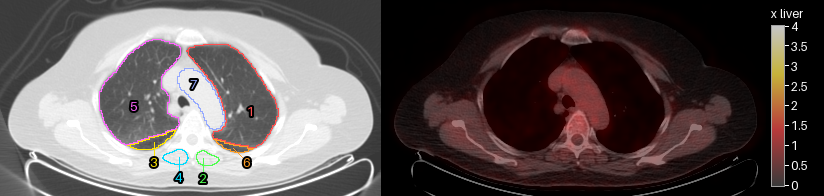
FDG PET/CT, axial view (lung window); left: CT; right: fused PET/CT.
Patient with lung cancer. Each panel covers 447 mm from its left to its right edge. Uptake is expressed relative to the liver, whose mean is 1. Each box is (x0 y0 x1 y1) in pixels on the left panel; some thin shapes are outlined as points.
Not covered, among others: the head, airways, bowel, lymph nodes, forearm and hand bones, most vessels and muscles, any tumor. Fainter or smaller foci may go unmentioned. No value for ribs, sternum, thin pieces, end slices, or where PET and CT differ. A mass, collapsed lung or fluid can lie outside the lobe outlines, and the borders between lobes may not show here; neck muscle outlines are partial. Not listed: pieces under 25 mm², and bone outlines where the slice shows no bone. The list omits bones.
Chest.
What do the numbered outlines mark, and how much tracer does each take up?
1: left upper lobe, mean uptake 0.2 times the liver's
2: left deep back muscles, mean uptake 0.4 times the liver's
3: right lower lobe
4: right deep back muscles, mean uptake 0.5 times the liver's
5: right upper lobe, mean uptake 0.3 times the liver's
6: left lower lobe
7: aorta, mean uptake 0.8 times the liver's